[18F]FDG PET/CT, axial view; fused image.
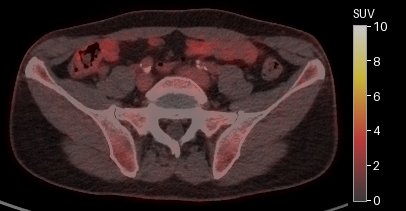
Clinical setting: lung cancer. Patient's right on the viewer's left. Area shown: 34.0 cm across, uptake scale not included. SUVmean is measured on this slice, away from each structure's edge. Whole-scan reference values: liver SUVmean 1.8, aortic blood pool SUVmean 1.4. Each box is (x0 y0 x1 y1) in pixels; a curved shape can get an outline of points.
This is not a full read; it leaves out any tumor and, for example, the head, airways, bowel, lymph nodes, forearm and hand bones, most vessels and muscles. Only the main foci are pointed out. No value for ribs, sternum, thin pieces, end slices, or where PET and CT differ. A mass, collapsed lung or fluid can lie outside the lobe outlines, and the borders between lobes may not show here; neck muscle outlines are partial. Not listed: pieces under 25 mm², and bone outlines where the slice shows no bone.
Pelvic level.
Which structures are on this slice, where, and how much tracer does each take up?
On this slice:
Left iliac artery: (196 60 217 73)
Right iliac artery: (140 57 151 71)
Left iliac vein: (179 66 210 87); SUVmean 1.5, below the liver
Right iliac vein: (136 73 151 90)
Left deep back muscles: (180 144 208 180); SUVmean 0.5
Right deep back muscles: (140 144 169 179); SUVmean 0.5
Left gluteus maximus: (232 143 286 179); SUVmean 0.6
Right gluteus maximus: (60 141 114 178); SUVmean 0.6
Left gluteus medius: outline 313,84 318,85 318,93 292,129 262,145 247,147 249,137 265,119; SUVmean 0.7
Right gluteus medius: outline 31,82 59,97 93,124 103,135 105,146 85,145 52,124 34,100 29,88; SUVmean 0.7
Left iliopsoas: (216 66 298 110); SUVmean 0.5
Right iliopsoas: (57 67 135 108); SUVmean 0.5
Left ilium: outline 315,59 323,66 323,77 293,92 258,120 245,136 238,157 222,176 215,178 212,166 217,141 234,123 238,113 260,112 271,106 291,88 308,62; SUVmean 1.3
Right ilium: outline 34,57 42,62 61,88 85,106 94,110 113,107 115,119 133,142 137,164 134,176 122,173 111,158 103,131 87,113 26,75 26,67; SUVmean 1.3
Sacrum: outline 151,103 178,109 199,106 206,111 234,113 236,117 210,135 198,129 179,145 176,156 167,144 156,140 149,131 139,133 127,120 115,115 116,108 141,109; SUVmean 1.0
Vertebra: (146 77 205 102); SUVmean 1.5